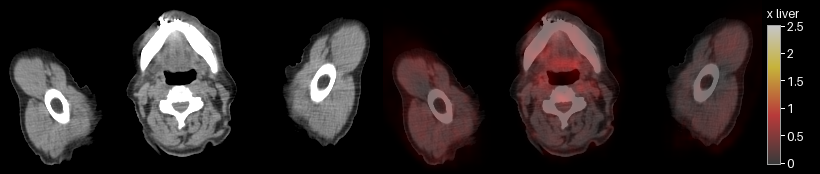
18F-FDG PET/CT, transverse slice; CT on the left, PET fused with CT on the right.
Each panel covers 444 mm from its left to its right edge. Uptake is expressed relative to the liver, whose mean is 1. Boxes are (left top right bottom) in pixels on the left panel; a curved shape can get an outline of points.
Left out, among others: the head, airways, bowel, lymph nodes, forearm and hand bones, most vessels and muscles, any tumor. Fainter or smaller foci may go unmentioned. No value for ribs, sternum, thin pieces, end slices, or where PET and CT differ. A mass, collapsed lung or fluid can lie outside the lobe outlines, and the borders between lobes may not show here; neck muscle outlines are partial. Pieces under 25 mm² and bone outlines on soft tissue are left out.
Level of the middle cervical spine.
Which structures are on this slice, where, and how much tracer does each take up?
Anatomy and uptake:
- Left humerus: (311 63 335 100); mean uptake 0.1 times the liver's
- Right humerus: (45 88 68 122); mean uptake 0.2 times the liver's
- Cervical vertebrae (parts of two levels): (172 86 185 91) and outline 187,89 193,98 200,99 201,106 187,114 179,128 177,117 163,112 160,102 168,98 170,91 181,96